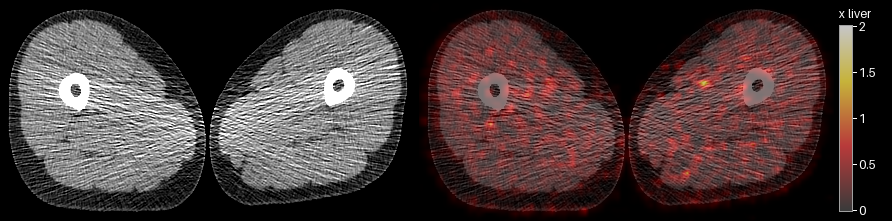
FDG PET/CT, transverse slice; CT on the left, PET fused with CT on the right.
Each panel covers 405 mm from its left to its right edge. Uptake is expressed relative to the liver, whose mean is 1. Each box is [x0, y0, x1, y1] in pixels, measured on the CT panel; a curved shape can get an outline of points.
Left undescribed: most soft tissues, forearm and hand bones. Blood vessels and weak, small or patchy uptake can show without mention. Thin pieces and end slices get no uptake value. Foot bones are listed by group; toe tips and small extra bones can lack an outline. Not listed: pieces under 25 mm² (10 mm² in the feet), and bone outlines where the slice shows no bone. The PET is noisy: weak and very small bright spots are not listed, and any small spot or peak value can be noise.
Thigh level.
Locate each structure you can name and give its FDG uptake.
Left femur [323, 68, 354, 105]: mean uptake 0.1 times the liver's. Right femur, [59, 72, 90, 110], mean uptake 0.1 times the liver's.